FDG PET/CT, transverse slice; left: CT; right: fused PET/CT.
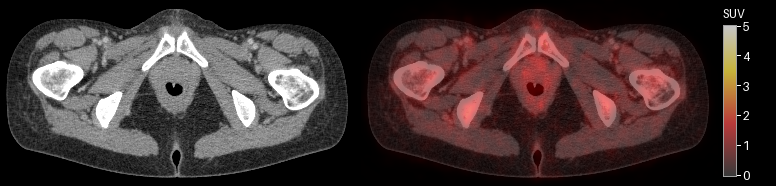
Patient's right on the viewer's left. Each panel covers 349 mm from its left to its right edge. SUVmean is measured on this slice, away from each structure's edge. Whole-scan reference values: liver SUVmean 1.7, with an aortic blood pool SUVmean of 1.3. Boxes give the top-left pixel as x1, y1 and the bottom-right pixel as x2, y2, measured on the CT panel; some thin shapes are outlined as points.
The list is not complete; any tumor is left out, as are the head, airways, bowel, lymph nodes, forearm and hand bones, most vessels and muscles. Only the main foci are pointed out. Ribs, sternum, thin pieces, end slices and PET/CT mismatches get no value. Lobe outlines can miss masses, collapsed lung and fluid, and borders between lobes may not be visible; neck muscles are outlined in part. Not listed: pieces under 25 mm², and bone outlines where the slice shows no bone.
Pelvis.
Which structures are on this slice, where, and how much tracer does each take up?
| Structure | Location | Uptake |
|---|---|---|
| left gluteus maximus | x1=198 y1=114 x2=306 y2=158 | SUVmean 0.6 |
| right gluteus maximus | x1=44 y1=105 x2=155 y2=154 | SUVmean 0.6 |
| left iliopsoas | x1=258 y1=46 x2=284 y2=67 | SUVmean 0.7 |
| right iliopsoas | x1=70 y1=46 x2=95 y2=64 | SUVmean 0.7 |
| left ischium | x1=232 y1=91 x2=255 y2=125 | SUVmean 1.4 |
| left pubic bone | x1=178 y1=31 x2=207 y2=67 | SUVmean 1.7 |
| right ischium | x1=96 y1=92 x2=121 y2=127 | SUVmean 1.6 |
| right pubic bone | outline 164,32 174,37 174,50 159,57 151,67 142,70 142,65 152,56 | - |
| left femur | x1=268 y1=69 x2=318 y2=109 | SUVmean 1.1 |
| right femur | x1=33 y1=61 x2=83 y2=99 | SUVmean 1.1 |